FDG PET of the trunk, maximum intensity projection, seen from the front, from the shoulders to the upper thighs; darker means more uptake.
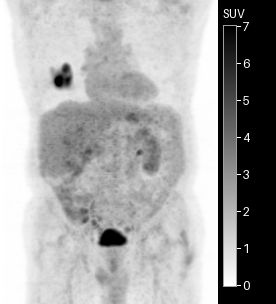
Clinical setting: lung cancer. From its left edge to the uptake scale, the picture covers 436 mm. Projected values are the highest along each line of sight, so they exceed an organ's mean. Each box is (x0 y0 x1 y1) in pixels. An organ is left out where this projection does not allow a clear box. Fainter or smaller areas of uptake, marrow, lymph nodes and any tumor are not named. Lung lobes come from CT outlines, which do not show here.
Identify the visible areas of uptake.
The heart is at (84 60 161 108), peak SUV 3.3 in this picture. Liver, (37 99 137 186), projected value about SUV 2.9. Right kidney (55 122 91 175): peak SUV 4.6 in this picture. Left kidney (130 128 162 177): peak SUV 5.3 in this picture. The urinary bladder is at (94 227 128 250), peak over SUV 7, where the scale ends.
There is a focus of increased uptake in the right lung field, in or next to the right lower lobe (peak over SUV 7, where the scale ends), at (52 62 72 88).
Further areas of uptake project over the abdomen or pelvis at (82 146 92 158), (72 166 81 175), (79 207 88 214) and (81 216 88 223); brightest of these: peak SUV 5.0 in this picture.